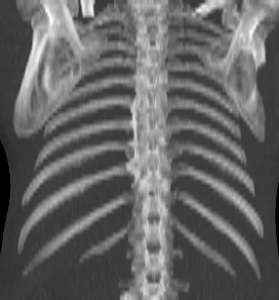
CT, coronal projection of the back half of the rib cage (maximum intensity).
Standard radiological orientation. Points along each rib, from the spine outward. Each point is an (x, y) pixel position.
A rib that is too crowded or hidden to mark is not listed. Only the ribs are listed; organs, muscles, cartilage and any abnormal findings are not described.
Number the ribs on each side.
Right 1st rib: (118, 10) (98, 16)
Right 2nd rib: (119, 21)
Right 3rd rib: (121, 32) (101, 32)
Right 4th rib: (122, 46) (103, 51)
Right 5th rib: (121, 62) (101, 64)
Right 6th rib: (120, 80) (99, 85) (78, 93)
Right 7th rib: (120, 99) (98, 104) (78, 112)
Right 8th rib: (120, 124) (99, 127) (79, 134)
Right 9th rib: (121, 143) (100, 149) (80, 158)
Right 10th rib: (121, 168) (101, 176) (80, 186)
Right 11th rib: (123, 199) (102, 210) (82, 224)
Right 12th rib: (123, 231) (102, 247) (81, 258)
Left 1st rib: (177, 12) (197, 14)
Left 2nd rib: (179, 22) (200, 23) (221, 32)
Left 3rd rib: (180, 34) (201, 37)
Left 4th rib: (181, 49) (201, 48)
Left 5th rib: (180, 66) (200, 69)
Left 6th rib: (178, 84) (199, 88) (220, 99)
Left 7th rib: (178, 101) (199, 106) (220, 118)
Left 8th rib: (178, 123) (199, 128) (221, 140)
Left 9th rib: (179, 145) (200, 151) (221, 163)
Left 10th rib: (180, 168) (201, 176) (222, 190)
Left 11th rib: (181, 196) (202, 210) (223, 226)
Left 12th rib: (182, 229) (202, 247) (223, 263)